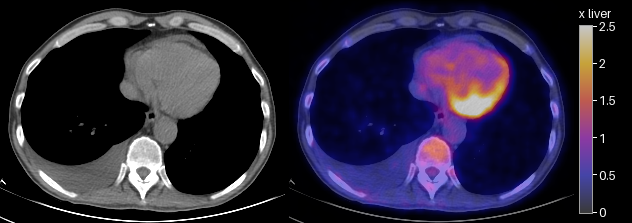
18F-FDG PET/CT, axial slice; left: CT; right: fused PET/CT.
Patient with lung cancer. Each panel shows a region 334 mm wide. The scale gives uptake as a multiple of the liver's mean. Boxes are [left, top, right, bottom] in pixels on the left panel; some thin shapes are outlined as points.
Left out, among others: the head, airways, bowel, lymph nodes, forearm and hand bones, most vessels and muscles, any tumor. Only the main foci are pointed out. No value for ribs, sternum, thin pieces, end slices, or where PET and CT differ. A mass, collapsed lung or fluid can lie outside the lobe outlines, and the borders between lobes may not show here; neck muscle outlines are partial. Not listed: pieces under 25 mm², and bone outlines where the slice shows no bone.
Thoracic level.
[{"structure": "left lower lobe", "location": "[165, 86, 262, 193]", "uptake": "mean uptake 0.2 times the liver's"}, {"structure": "right lower lobe", "location": "[22, 53, 145, 164]", "uptake": "mean uptake 0.2 times the liver's"}, {"structure": "right middle lobe", "location": "[44, 29, 148, 63]", "uptake": "mean uptake 0.2 times the liver's"}, {"structure": "left upper lobe", "location": "outline 196,32 219,41 240,57 258,85 238,86 218,95 224,78 222,64", "uptake": "mean uptake 0.2 times the liver's"}, {"structure": "myocardium", "location": "outline 205,53 213,56 223,70 222,83 216,97 204,111 195,116 184,118 169,113 157,96 158,83 186,60", "uptake": "mean uptake 1.6 times the liver's"}, {"structure": "right atrium", "location": "[128, 58, 151, 92]", "uptake": "mean uptake 0.9 times the liver's"}, {"structure": "left ventricle", "location": "[166, 60, 217, 108]", "uptake": "mean uptake 1.5 times the liver's"}, {"structure": "right ventricle", "location": "[138, 39, 204, 84]", "uptake": "mean uptake 1.1 times the liver's"}, {"structure": "aorta", "location": "[154, 118, 177, 143]", "uptake": "mean uptake 0.7 times the liver's"}, {"structure": "inferior vena cava", "location": "[119, 81, 137, 99]", "uptake": "mean uptake 0.7 times the liver's"}, {"structure": "left deep back muscles", "location": "[147, 188, 189, 205]", "uptake": "mean uptake 0.4 times the liver's"}, {"structure": "right deep back muscles", "location": "[99, 186, 137, 202]", "uptake": "mean uptake 0.5 times the liver's"}, {"structure": "vertebrae (parts of two levels)", "location": "[127, 137, 161, 181] and [130, 180, 154, 197]", "uptake": "mean uptake 1.4 times the liver's"}, {"structure": "right ribs", "location": "[26, 59, 39, 74] and [16, 93, 23, 108] and [17, 126, 22, 145] and [116, 164, 126, 183] and [39, 171, 75, 196]"}, {"structure": "left ribs", "location": "[252, 69, 263, 85] and [261, 102, 268, 117] and [260, 131, 265, 150] and [159, 166, 171, 187] and [212, 174, 245, 198]"}]